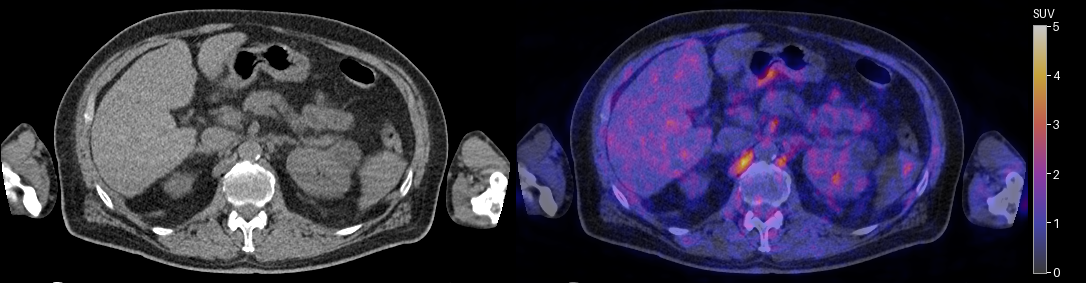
[18F]FDG PET/CT, transverse slice; CT on the left, PET fused with CT on the right.
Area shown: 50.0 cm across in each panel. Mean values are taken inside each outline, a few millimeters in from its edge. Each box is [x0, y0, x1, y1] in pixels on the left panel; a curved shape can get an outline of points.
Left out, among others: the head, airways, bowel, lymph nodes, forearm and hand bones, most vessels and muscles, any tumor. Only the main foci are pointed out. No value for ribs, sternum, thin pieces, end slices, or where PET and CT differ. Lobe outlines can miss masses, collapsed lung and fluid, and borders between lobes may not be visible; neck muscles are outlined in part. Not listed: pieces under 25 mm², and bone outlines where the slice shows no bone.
Abdomen.
| Structure | Location | Uptake |
|---|---|---|
| left adrenal gland | [271, 135, 296, 144] | - |
| right adrenal gland | [194, 145, 210, 154] | - |
| left kidney | [286, 144, 359, 197] | SUVmean 1.4 |
| right kidney | [163, 172, 194, 197] | SUVmean 1.2 |
| liver | [91, 39, 196, 197] and [198, 31, 245, 78] | SUVmean 1.4 |
| pancreas | [243, 90, 288, 115] | SUVmean 1.1 |
| spleen | [358, 153, 405, 207] | - |
| stomach | [221, 42, 308, 89] | SUVmean 0.9 |
| aorta | [237, 141, 260, 160] | SUVmean 1.0 |
| inferior vena cava | [201, 127, 231, 151] | SUVmean 0.9 |
| portal and splenic vein | [220, 110, 242, 124] and [252, 108, 277, 117] | - |
| left deep back muscles | [255, 222, 328, 258] | SUVmean 0.9 |
| right deep back muscles | [169, 222, 240, 257] | SUVmean 0.8 |
| left psoas | [274, 190, 283, 207] | - |
| right psoas | [212, 187, 222, 207] | - |
| right humerus | outline 3,167 7,167 23,184 33,189 40,205 37,214 25,206 20,188 6,188 | SUVmean 0.2 |
| vertebrae (parts of two levels) | [224, 162, 263, 177] and [228, 212, 236, 226] and [258, 212, 267, 224] and [231, 218, 262, 251] | - |
| right ribs | [97, 185, 111, 206] and [152, 227, 171, 234] | - |
| left ribs | [401, 170, 411, 194] and [338, 224, 360, 234] | - |